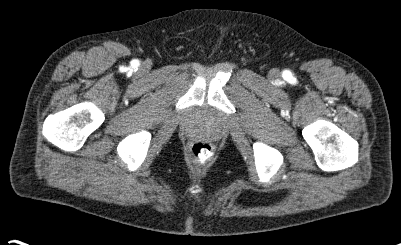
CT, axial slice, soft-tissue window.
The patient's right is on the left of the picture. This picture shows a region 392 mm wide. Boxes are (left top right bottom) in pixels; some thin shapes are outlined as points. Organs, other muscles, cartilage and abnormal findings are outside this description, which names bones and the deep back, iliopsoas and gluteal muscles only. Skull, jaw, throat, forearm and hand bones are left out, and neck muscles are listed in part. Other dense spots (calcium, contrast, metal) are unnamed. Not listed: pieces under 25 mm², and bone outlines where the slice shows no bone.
Pelvic level.
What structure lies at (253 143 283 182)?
Left ischium.
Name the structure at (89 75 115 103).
Right iliopsoas.
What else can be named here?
Right pubic bone: (176 76 205 108)
Left iliopsoas: (301 92 326 117)
Left femur: (302 119 358 170)
Coccyx or lowest sacrum: (192 189 198 194)
Right gluteus maximus: (38 152 171 209)
Right femur: (43 102 104 150)
Left pubic bone: (207 72 234 114)
Right ischium: (118 130 151 169)
Left gluteus maximus: (213 173 362 214)